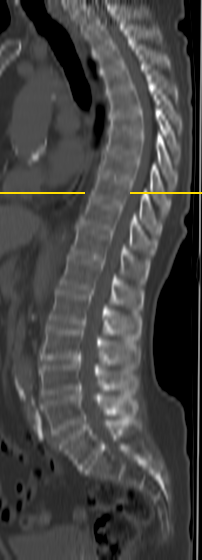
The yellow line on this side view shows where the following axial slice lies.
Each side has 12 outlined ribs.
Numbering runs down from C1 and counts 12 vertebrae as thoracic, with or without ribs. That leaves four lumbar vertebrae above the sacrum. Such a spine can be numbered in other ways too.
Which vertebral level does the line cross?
The line crosses the T9 vertebral body.
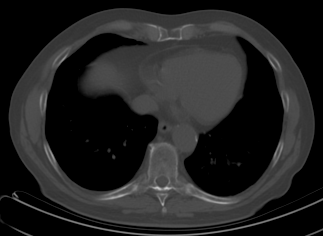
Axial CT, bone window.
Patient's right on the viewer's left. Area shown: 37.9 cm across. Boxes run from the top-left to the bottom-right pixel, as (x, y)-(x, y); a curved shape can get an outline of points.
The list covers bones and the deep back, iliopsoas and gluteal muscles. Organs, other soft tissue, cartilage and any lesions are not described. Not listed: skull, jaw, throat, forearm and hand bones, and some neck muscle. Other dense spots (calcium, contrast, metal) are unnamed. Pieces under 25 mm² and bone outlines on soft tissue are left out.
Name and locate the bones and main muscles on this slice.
On this slice:
- Part of T8: (157, 193)-(167, 204)
- T9 vertebra: (138, 143)-(185, 193)
- Left 6th rib: (268, 54)-(280, 71)
- Left 7th rib: (281, 92)-(288, 112)
- Left 8th rib: (272, 141)-(282, 166)
- Left 9th rib: outline (180, 178) (203, 193) (217, 198) (235, 198) (236, 201) (231, 203) (206, 201) (190, 194)
- Right 6th rib: (52, 48)-(67, 67)
- Right 7th rib: (40, 91)-(46, 115)
- Right 8th rib: (44, 144)-(60, 175)
- Right 9th rib: outline (134, 182) (138, 183) (132, 192) (115, 198) (99, 199) (102, 195) (114, 192)
- Sternum: (157, 28)-(184, 40)
- Left deep back muscles: (167, 195)-(206, 214)
- Right deep back muscles: (121, 194)-(158, 211)